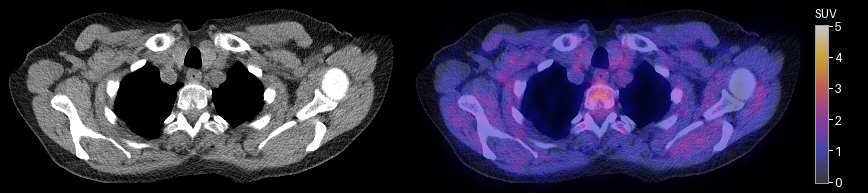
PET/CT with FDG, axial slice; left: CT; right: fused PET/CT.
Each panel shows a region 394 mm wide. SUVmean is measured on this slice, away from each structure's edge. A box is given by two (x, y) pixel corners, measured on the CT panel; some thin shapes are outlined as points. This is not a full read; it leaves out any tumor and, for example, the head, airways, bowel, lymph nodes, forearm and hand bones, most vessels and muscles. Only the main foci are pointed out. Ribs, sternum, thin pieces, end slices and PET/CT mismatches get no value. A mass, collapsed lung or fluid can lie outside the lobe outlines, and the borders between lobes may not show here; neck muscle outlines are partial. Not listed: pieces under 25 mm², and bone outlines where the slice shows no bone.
Lower neck and top of the chest.
Left upper lobe, (213, 63)-(261, 124), SUVmean about 0.5. Right upper lobe (116, 63)-(178, 136): SUVmean about 0.5. Left thyroid lobe (199, 41)-(215, 68): SUVmean about 1.4. Right thyroid lobe: (173, 42)-(189, 67). Left deep back muscles, (196, 131)-(223, 151), SUVmean about 1.0. Right deep back muscles, (161, 131)-(189, 155), SUVmean about 1.0. Left clavicle (215, 34)-(250, 51): SUVmean about 1.0. The right clavicle is at (144, 34)-(172, 50), SUVmean about 1.1. The left humerus is at (319, 67)-(348, 102), SUVmean about 0.8. Left scapula outline (317, 89) (337, 102) (335, 107) (318, 115) (318, 120) (326, 128) (319, 145) (313, 150) (306, 149) (314, 137) (314, 128) (307, 121) (285, 128) (266, 141) (276, 130) (297, 120) (297, 112) (314, 98): SUVmean about 1.1. Right scapula, outline (59, 94) (70, 98) (87, 125) (109, 136) (119, 146) (108, 143) (106, 137) (105, 140) (85, 138) (81, 146) (88, 158) (79, 157) (70, 135) (68, 117) (52, 105) (53, 98), SUVmean about 1.2. Vertebrae (parts of two levels) (178, 85)-(206, 108) and outline (205, 112) (206, 121) (217, 123) (220, 133) (205, 127) (204, 122) (200, 123) (194, 135) (184, 128) (178, 128) (171, 133) (165, 131) (168, 125) (178, 121) (179, 114) (192, 129): SUVmean about 2.4. Right ribs: (132, 60)-(144, 71) and (107, 82)-(118, 98) and (105, 108)-(115, 124) and (165, 112)-(175, 123) and (128, 142)-(147, 147). Left ribs: (248, 66)-(261, 76) and (264, 89)-(274, 102) and (214, 116)-(226, 126) and (250, 116)-(269, 127).